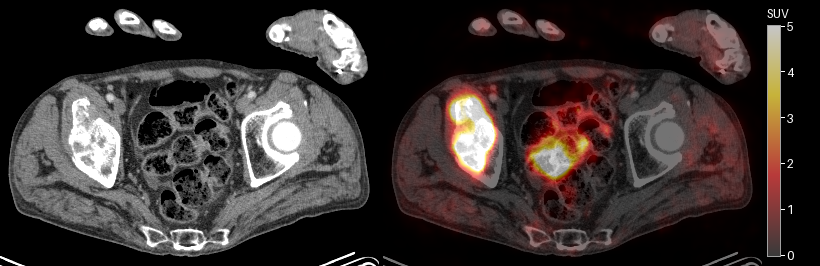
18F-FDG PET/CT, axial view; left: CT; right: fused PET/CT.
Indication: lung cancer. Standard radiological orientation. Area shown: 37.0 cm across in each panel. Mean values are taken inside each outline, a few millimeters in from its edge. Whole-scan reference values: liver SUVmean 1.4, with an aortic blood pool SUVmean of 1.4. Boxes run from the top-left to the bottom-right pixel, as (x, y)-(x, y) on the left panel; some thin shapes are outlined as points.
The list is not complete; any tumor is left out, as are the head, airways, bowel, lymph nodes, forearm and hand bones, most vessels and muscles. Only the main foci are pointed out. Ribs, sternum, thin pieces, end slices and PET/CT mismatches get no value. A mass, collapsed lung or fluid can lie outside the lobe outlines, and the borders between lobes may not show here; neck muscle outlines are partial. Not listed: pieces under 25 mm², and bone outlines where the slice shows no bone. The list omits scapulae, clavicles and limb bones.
Pelvic level.
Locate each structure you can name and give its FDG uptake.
Outlined structures:
Left iliac artery: (248, 91)-(256, 99)
Right iliac artery: (106, 94)-(113, 100)
Left iliac vein: (237, 95)-(250, 113)
Right iliac vein: (114, 98)-(125, 114)
Left gluteus maximus: outline (349, 171) (356, 172) (358, 181) (356, 191) (350, 196) (312, 203) (283, 214) (255, 228) (244, 239) (234, 236) (243, 218) (282, 192); SUVmean 0.2
Right gluteus maximus: outline (23, 184) (65, 192) (110, 209) (134, 226) (142, 240) (131, 242) (108, 228) (81, 224) (43, 210) (26, 199); SUVmean 0.3
Left gluteus medius: (317, 108)-(353, 174); SUVmean 0.6
Right gluteus medius: (15, 115)-(48, 183); SUVmean 0.3
Left gluteus minimus: (297, 101)-(327, 168); SUVmean 0.5
Right gluteus minimus: outline (51, 109) (57, 139) (71, 162) (84, 172) (85, 179) (60, 170) (45, 153) (43, 137); SUVmean 0.2
Left iliopsoas: (252, 78)-(291, 108); SUVmean 0.0
Right iliopsoas: (69, 83)-(114, 122)
Left hip bone: (242, 101)-(301, 187); SUVmean 0.0
Right hip bone: (69, 98)-(119, 187); SUVmean 0.2 away from the focus
Sacrum: (142, 226)-(211, 250) and (212, 229)-(228, 244); SUVmean 0.1
An area of increased uptake lies at the edge of the right hip bone, covering (67, 97)-(111, 171); peak above SUV 5, the top of the scale.
There is also increased uptake at (149, 144)-(188, 176) and (198, 142)-(202, 147) (brightest of these: peak above SUV 5, the top of the scale).